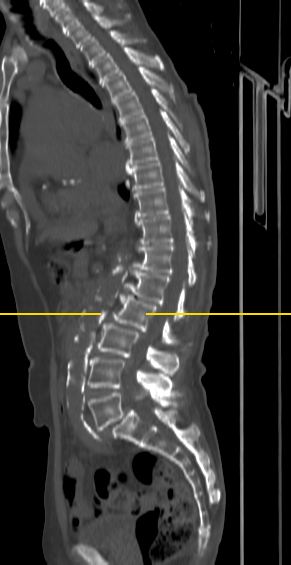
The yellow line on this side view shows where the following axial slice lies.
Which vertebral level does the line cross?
The line runs through the body of L2.
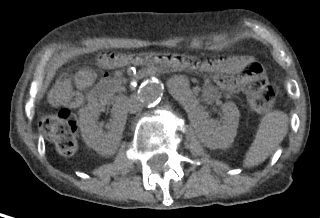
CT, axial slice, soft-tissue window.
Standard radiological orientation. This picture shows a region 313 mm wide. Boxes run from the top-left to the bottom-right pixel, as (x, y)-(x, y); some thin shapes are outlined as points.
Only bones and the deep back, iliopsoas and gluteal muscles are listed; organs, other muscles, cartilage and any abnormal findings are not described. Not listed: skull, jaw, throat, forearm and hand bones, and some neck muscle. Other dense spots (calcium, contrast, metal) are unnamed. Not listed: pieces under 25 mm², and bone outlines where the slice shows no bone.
The part of L1 is at outline (169, 170) (174, 172) (176, 178) (172, 177) (167, 182) (171, 203) (166, 205) (163, 202) (164, 193) (161, 186) (156, 182) (150, 188) (149, 179) (151, 175) (163, 179). The L2 vertebra is at (127, 112)-(193, 188). The left rib 9 is at (288, 81)-(299, 96). Left rib 10 at (292, 115)-(298, 130). The left rib 11 is at (272, 150)-(281, 163). Left rib 12 at (229, 170)-(240, 173). The right rib 10 is at (26, 101)-(31, 117). Right rib 11: (38, 137)-(44, 154). Right rib 12 at (76, 172)-(87, 177). Left paraspinal muscles: (173, 166)-(243, 199). The right paraspinal muscles are at (90, 180)-(159, 202). Left psoas muscle at (185, 128)-(201, 153). Right psoas muscle at (115, 146)-(130, 171).